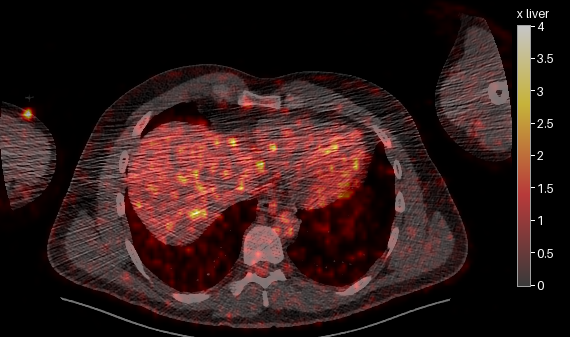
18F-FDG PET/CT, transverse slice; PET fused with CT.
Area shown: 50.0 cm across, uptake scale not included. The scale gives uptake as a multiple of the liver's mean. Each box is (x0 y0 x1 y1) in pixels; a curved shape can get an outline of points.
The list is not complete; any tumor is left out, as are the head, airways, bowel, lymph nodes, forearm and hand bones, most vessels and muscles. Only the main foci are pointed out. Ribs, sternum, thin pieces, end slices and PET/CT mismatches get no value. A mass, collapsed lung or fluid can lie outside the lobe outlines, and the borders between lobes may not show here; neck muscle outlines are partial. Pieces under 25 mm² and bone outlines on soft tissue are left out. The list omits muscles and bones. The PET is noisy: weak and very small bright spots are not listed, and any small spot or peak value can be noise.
Lower chest and upper abdomen.
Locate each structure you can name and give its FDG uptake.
Outlined structures:
Liver: (129 124 251 239); mean uptake on this slice 1.1 times the whole liver's mean
Lower lobe of the left lung: (288 188 395 287); about 0.4 x liver
Lower lobe of the right lung: (124 196 257 292); about 0.5 x liver
Middle lobe of the right lung: outline 178,104 194,104 209,124 170,119 141,135 150,120
Upper lobe of the left lung: (362 144 393 190); about 0.2 x liver
Heart muscle: outline 337,128 353,129 364,141 362,167 327,202 298,204 289,194 286,174 314,141; about 0.9 x liver
Left ventricle: (304 135 357 191); about 1.3 x liver
Right ventricle: (257 118 337 174); about 0.8 x liver
Aorta: (275 213 300 238); about 1.1 x liver
IVC: (227 176 257 201); about 1.0 x liver
A focus of increased uptake lies in or beside the right arm, at (23 109 31 118); peak above the display maximum of 4 x liver. Uptake in or beside an arm can be tracer in a vein, in tubing or on the skin.